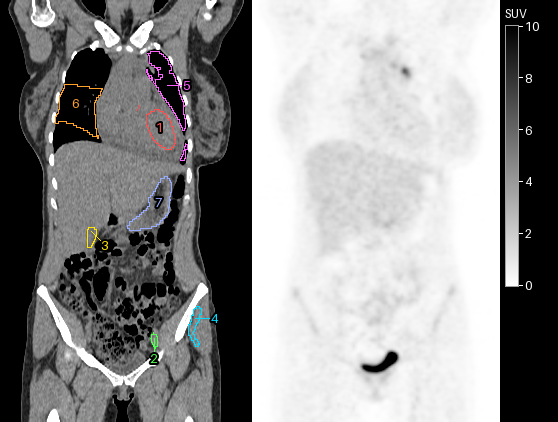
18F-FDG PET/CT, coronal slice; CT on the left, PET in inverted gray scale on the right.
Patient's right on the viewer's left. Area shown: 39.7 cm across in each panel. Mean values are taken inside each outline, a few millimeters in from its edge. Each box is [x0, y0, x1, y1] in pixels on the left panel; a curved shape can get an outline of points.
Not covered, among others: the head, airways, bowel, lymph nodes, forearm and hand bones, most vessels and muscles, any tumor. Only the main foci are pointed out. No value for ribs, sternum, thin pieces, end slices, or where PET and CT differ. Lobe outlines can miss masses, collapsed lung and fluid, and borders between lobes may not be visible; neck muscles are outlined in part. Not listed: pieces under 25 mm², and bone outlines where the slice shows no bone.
The plane lies in the front part of the trunk.
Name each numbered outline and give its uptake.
1: left ventricle, mean SUV 1.1, below the liver
2: left external iliac or femoral vein
3: gallbladder, mean SUV 1.2, below the liver
4: left gluteus minimus, mean SUV 0.6
5: upper lobe of the left lung, mean SUV 0.5, well below the liver
6: middle lobe of the right lung, mean SUV 0.5, well below the liver
7: stomach with its contents, mean SUV 1.4, similar to the liver
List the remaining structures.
Bladder: [106, 353, 144, 374]; peak above the display maximum of SUV 10
Liver: [54, 141, 178, 258]; mean SUV 1.6
Lower lobe of the right lung: [52, 122, 100, 149]; mean SUV 0.4, well below the liver
Upper lobe of the right lung: [65, 49, 109, 87]; mean SUV 0.4, well below the liver
Pancreas: [119, 203, 128, 217]
Heart muscle: outline 143,101 161,103 170,111 178,124 178,142 175,138 174,126 170,118 159,108 154,108 145,114 145,125 152,140 162,149 152,147 144,140 136,125 133,113; mean SUV 1.4, similar to the liver
Right atrium: [97, 90, 123, 140]; mean SUV 1.0, below the liver
Right ventricle: [115, 111, 151, 149]; mean SUV 1.0, below the liver
Aorta: [111, 58, 133, 104]; mean SUV 1.2, below the liver
Left external iliac artery: [153, 328, 157, 335]
Right external iliac artery: [85, 323, 89, 329]
Right external iliac vein: [87, 330, 90, 342]
Pulmonary trunk: [133, 77, 149, 100]; mean SUV 1.1, below the liver
Left gluteus medius: [194, 302, 209, 344]; mean SUV 0.5
Right gluteus medius: [32, 308, 44, 346]; mean SUV 0.5
Right gluteus minimus: [42, 300, 55, 340]; mean SUV 0.6
Left iliopsoas muscle: outline 190,296 192,296 192,301 176,324 171,338 171,348 175,357 181,358 185,364 181,376 175,380 167,361 165,349 160,344 158,330 161,324 174,311 180,308; mean SUV 0.6
Right iliopsoas muscle: [55, 302, 84, 344] and [58, 364, 73, 382]; mean SUV 0.6
Left iliac bone: outline 201,281 207,287 207,292 198,298 184,328 184,333 179,340 176,340 176,330 182,317 185,316; mean SUV 1.3
Left pubis: outline 161,349 164,349 161,359 155,365 145,368 135,379 133,385 124,382 126,375 139,368 152,354 159,353; mean SUV 1.6
Right iliac bone, acetabulum and pubis: outline 39,285 44,285 51,303 58,311 62,322 67,326 71,342 77,347 82,347 86,353 93,356 97,362 112,373 119,375 121,383 113,385 112,381 99,368 87,365 80,359 74,348 65,344 51,309 46,300 37,293; mean SUV 1.4
Left clavicle: [130, 21, 151, 48]; mean SUV 1.1
Right clavicle: [94, 21, 118, 48]; mean SUV 0.9
Left femur: [185, 416, 192, 421]
Right femur: [47, 409, 58, 421] and [65, 353, 68, 357]; mean SUV 0.5
Left humerus: [204, 0, 215, 20]
Right humerus: [31, 0, 53, 27]; mean SUV 0.7
Sternum: [126, 45, 132, 52] and [116, 45, 121, 52]
Right ribs: [90, 41, 98, 50] and [71, 53, 75, 59] and [62, 71, 65, 82] and [55, 94, 58, 102] and [52, 113, 54, 121] and [49, 133, 51, 142] and [50, 154, 53, 164] and [52, 178, 55, 187] and [51, 199, 55, 207]
Left ribs: [151, 43, 159, 50] and [169, 56, 171, 63] and [176, 77, 180, 87] and [182, 96, 185, 106] and [186, 116, 190, 127] and [188, 141, 190, 149] and [186, 169, 190, 181] and [185, 195, 189, 198]
Focal uptake in the left lung field, in or next to the upper lobe of the left lung, at [148, 66, 157, 78]: SUV up to 6.5 here. A focus of increased uptake lies in the chest, left of the midline, at [140, 64, 143, 67]; SUV up to 2.8 here.